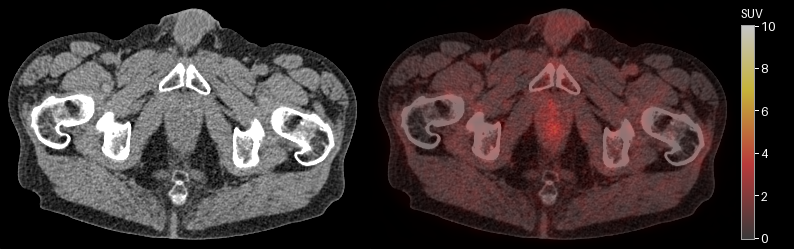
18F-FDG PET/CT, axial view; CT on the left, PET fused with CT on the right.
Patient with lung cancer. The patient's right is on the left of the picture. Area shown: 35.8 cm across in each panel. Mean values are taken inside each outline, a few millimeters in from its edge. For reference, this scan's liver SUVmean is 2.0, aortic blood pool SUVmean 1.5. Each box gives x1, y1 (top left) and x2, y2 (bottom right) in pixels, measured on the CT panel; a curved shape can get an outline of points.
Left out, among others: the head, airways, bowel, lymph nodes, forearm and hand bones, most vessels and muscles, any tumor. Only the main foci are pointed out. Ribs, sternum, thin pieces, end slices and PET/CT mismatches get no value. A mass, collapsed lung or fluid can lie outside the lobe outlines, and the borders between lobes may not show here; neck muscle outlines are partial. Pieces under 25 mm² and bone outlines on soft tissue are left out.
Pelvis.
Left femoral artery at x1=259 y1=65 x2=267 y2=74. Right femoral artery: x1=104 y1=53 x2=113 y2=61. Left gluteus maximus, x1=191 y1=170 x2=324 y2=226, SUVmean about 0.9. Right gluteus maximus, x1=39 y1=153 x2=158 y2=224, SUVmean about 0.9. Left iliopsoas x1=265 y1=75 x2=306 y2=104: SUVmean about 0.9. Right iliopsoas x1=65 y1=62 x2=106 y2=86: SUVmean about 1.0. The left ischium is at x1=233 y1=125 x2=263 y2=167, SUVmean about 1.2. Left pubic body x1=187 y1=64 x2=209 y2=95: SUVmean about 1.6. The right ischium is at x1=100 y1=119 x2=130 y2=160, SUVmean about 1.2. Right pubic bone, x1=159 y1=64 x2=184 y2=92, SUVmean about 1.6. Coccyx or lowest sacrum: x1=170 y1=181 x2=186 y2=203. Left femur, x1=270 y1=105 x2=333 y2=165, SUVmean about 0.6. Right femur x1=31 y1=93 x2=94 y2=147: SUVmean about 0.6.